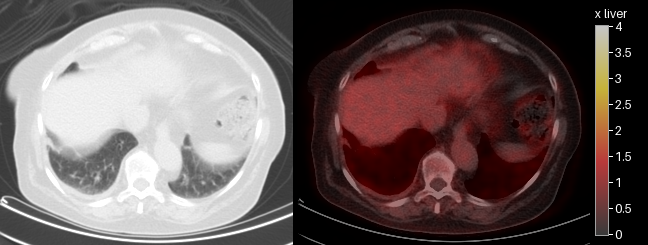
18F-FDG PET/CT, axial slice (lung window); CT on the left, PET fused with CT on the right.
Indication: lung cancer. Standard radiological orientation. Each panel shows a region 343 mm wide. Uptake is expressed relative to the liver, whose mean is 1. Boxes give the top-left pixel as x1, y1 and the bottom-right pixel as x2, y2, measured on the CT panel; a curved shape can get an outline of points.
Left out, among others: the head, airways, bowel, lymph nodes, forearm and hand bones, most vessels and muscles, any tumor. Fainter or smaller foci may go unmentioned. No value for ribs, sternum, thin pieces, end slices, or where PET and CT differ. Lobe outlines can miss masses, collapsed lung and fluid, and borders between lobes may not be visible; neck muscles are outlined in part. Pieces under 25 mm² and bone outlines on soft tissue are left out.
Lower chest and upper abdomen.
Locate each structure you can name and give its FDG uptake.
Anatomy and uptake:
- Liver: x1=44 y1=53 x2=179 y2=143; mean uptake on this slice 0.9 times the whole liver's mean
- Left lower lobe: x1=168 y1=135 x2=245 y2=199; mean uptake 0.4 times the liver's
- Right lower lobe: x1=57 y1=137 x2=138 y2=184; mean uptake 0.5 times the liver's
- Right middle lobe: x1=59 y1=62 x2=79 y2=75
- Spleen: x1=203 y1=142 x2=230 y2=159
- Aorta: x1=154 y1=140 x2=180 y2=171; mean uptake 0.7 times the liver's
- Inferior vena cava: x1=122 y1=105 x2=148 y2=131; mean uptake 0.8 times the liver's
- Left deep back muscles: x1=144 y1=199 x2=188 y2=218; mean uptake 0.4 times the liver's
- Right deep back muscles: x1=97 y1=198 x2=136 y2=217; mean uptake 0.4 times the liver's
- Vertebrae (parts of two levels): x1=117 y1=153 x2=163 y2=201 and x1=138 y1=203 x2=142 y2=212; mean uptake 0.7 times the liver's
- Right ribs: x1=43 y1=73 x2=52 y2=89 and x1=38 y1=114 x2=42 y2=132 and x1=46 y1=169 x2=63 y2=193 and x1=91 y1=198 x2=110 y2=205
- Left ribs: x1=252 y1=74 x2=259 y2=90 and x1=255 y1=119 x2=261 y2=138 and x1=219 y1=172 x2=242 y2=195 and x1=170 y1=195 x2=191 y2=205